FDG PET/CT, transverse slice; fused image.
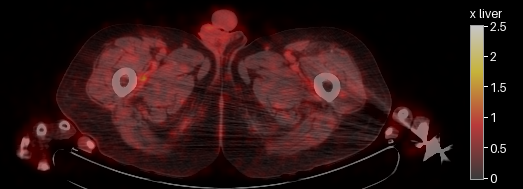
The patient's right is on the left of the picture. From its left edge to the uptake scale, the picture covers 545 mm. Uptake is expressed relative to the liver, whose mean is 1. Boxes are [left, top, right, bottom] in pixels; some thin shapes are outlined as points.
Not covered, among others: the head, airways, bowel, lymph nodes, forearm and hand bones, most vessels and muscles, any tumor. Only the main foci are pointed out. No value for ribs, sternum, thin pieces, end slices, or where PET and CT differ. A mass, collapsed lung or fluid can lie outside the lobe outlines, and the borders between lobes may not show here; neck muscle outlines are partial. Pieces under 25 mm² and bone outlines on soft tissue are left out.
Upper thighs.
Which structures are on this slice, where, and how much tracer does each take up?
| Structure | Location | Uptake |
|---|---|---|
| left gluteus maximus | [278, 111, 334, 149] | about 0.3 x liver |
| right gluteus maximus | [114, 108, 154, 145] | about 0.4 x liver |
| left femur | [314, 72, 340, 101] | about 0.2 x liver |
| right femur | [112, 67, 136, 96] | about 0.3 x liver |